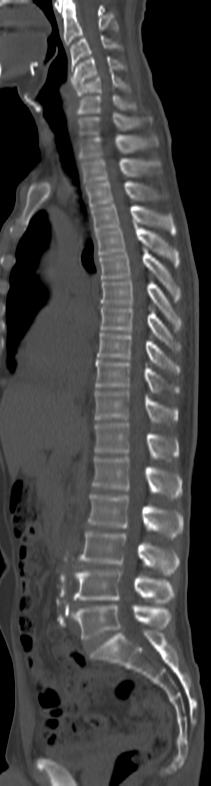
CT, side view through the middle of the spine, bone window.
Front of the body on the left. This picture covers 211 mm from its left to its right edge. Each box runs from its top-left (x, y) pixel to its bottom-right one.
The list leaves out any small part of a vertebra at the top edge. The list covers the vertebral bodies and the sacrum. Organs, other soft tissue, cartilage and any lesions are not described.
The C2 vertebra is at (62, 0) to (81, 44) (cut by the top edge). The C3 vertebra is at (70, 40) to (89, 59). C4: (73, 60) to (96, 80). C5: (75, 81) to (100, 92). The C6 vertebra is at (79, 96) to (100, 113). C7: (79, 117) to (98, 134). The T1 vertebra is at (79, 138) to (101, 158). T2: (82, 161) to (105, 181). T3 at (87, 183) to (111, 204). T4 at (93, 207) to (117, 229). The T5 vertebra is at (96, 231) to (124, 254). T6: (101, 255) to (129, 278). T7 at (102, 282) to (131, 305). The T8 vertebra is at (102, 309) to (131, 329). T9: (99, 336) to (130, 359). T10: (96, 363) to (128, 386). T11 at (96, 393) to (128, 419). T12 at (96, 423) to (128, 452). L1: (95, 459) to (128, 488). L2: (90, 495) to (128, 527). L3 at (82, 531) to (125, 563). L4: (77, 570) to (119, 599). The L5 vertebra is at (75, 606) to (118, 638). Sacrum and coccyx: (90, 630) to (195, 776).